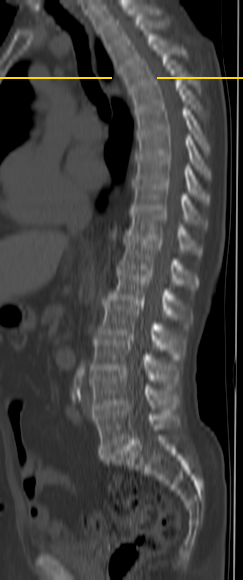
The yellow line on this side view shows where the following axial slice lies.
Level: T5.
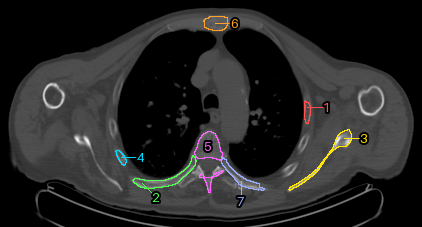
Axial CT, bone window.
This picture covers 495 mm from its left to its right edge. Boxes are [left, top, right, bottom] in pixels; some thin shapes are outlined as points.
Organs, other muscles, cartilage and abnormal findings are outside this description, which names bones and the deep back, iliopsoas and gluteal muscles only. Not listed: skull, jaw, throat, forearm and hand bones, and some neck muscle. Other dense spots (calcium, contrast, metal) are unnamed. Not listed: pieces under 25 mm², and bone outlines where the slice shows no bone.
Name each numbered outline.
1: left 3rd rib
2: right 6th rib
3: left scapula
4: right 5th rib
5: T5 vertebra
6: sternum
7: left 6th rib
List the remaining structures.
Part of T6: [179, 166, 202, 187] and [224, 178, 236, 187] and [213, 166, 221, 173]
Left 4th rib: [298, 135, 308, 153]
Left 5th rib: [282, 164, 296, 177]
Right 3rd rib: [113, 79, 122, 103]
Right 4th rib: [109, 120, 116, 138]
Left humerus: [357, 85, 384, 115]
Right humerus: [43, 82, 64, 109]
Right scapula: outline 75,133 85,133 87,135 96,162 109,176 117,181 121,189 102,173 96,164 90,149 86,145 79,144 75,140
Left deep back muscles: [213, 180, 236, 195]
Right deep back muscles: [176, 181, 203, 196]